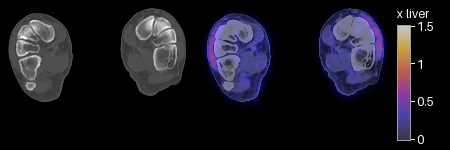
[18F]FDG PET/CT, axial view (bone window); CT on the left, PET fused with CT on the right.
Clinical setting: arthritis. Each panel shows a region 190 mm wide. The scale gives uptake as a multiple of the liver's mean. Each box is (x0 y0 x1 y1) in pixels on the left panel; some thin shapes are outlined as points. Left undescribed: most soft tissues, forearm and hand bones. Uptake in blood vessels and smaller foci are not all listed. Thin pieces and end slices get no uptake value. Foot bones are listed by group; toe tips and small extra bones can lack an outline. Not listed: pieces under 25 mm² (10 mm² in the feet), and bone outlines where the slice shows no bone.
The slice passes through the ankles or feet.
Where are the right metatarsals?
At (25 78 35 89).
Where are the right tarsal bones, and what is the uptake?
At (16 20 55 79); about 0.1 x liver.
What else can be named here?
Left tarsal bones: (136 15 178 69); about 0.1 x liver